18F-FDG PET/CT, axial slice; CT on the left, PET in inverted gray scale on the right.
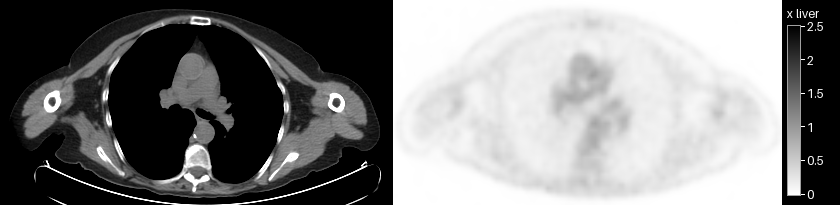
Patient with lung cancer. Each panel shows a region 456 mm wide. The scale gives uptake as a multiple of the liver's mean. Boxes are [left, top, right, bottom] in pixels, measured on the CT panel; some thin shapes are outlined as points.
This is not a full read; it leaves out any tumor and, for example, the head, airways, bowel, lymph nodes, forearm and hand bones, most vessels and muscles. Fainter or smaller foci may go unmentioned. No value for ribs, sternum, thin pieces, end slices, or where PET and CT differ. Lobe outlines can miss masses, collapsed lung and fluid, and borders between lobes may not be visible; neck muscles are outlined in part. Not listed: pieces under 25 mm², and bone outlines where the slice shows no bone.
The slice passes through the chest.
Left lower lobe, [208, 120, 275, 182], mean uptake 0.2 times the liver's. The right lower lobe is at [120, 109, 195, 178], mean uptake 0.2 times the liver's. The left upper lobe is at [199, 26, 283, 137], mean uptake 0.2 times the liver's. Right upper lobe, [109, 24, 198, 142], mean uptake 0.2 times the liver's. The aorta is at [178, 53, 204, 78] and [194, 120, 214, 142], mean uptake 0.7 times the liver's. Pulmonary artery outline 209,65 215,69 217,75 217,102 233,118 229,127 205,106 201,97 187,104 164,103 170,96 187,89: mean uptake 0.7 times the liver's. Left deep back muscles: [199, 183, 219, 192]. Right deep back muscles: [174, 180, 191, 189]. The left humerus is at [328, 93, 343, 111], mean uptake 0.3 times the liver's. Right humerus [44, 90, 60, 111]: mean uptake 0.3 times the liver's. The left scapula is at [270, 152, 297, 178]. Right scapula at [97, 146, 122, 173]. The sternum is at [191, 16, 210, 25]. The vertebra is at [186, 146, 209, 169] and [184, 175, 208, 186]. The right ribs are at [108, 59, 117, 74] and [103, 89, 107, 101] and [106, 113, 110, 126] and [114, 140, 124, 162] and [162, 167, 185, 182]. Left ribs: [257, 49, 269, 66] and [278, 83, 284, 93] and [284, 102, 287, 113] and [277, 127, 283, 142] and [256, 156, 271, 178].